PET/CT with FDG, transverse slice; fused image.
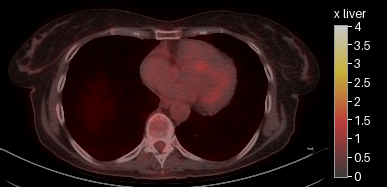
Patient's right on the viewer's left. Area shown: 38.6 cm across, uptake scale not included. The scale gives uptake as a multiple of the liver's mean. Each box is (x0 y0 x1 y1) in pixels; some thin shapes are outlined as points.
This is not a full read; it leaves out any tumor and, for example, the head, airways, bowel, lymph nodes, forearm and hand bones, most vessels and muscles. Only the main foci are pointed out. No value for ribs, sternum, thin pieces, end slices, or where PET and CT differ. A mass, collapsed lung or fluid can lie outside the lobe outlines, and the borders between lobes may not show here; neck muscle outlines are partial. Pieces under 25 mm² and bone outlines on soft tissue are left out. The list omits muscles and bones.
Thoracic level.
Outlined structures:
- Left lower lobe: (176 94 265 160); mean uptake 0.2 times the liver's
- Right lower lobe: (62 67 157 160); mean uptake 0.3 times the liver's
- Right middle lobe: (70 37 157 88); mean uptake 0.2 times the liver's
- Left upper lobe: outline 212,34 229,35 247,44 257,54 266,76 265,96 254,93 235,94 239,71 234,57 215,43 196,37; mean uptake 0.1 times the liver's
- Myocardium: outline 219,57 234,66 235,86 224,104 215,109 207,109 202,101 214,100 224,91 227,73 221,67 201,71 190,65
- Left atrium: (160 81 199 100); mean uptake 0.7 times the liver's
- Right atrium: (139 49 170 87); mean uptake 0.7 times the liver's
- Left ventricle: (183 67 226 99); mean uptake 0.7 times the liver's
- Right ventricle: (177 42 219 63); mean uptake 0.6 times the liver's
- Aorta: (170 102 189 121); mean uptake 0.7 times the liver's